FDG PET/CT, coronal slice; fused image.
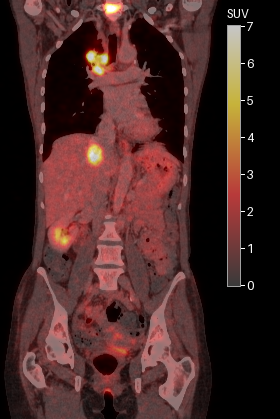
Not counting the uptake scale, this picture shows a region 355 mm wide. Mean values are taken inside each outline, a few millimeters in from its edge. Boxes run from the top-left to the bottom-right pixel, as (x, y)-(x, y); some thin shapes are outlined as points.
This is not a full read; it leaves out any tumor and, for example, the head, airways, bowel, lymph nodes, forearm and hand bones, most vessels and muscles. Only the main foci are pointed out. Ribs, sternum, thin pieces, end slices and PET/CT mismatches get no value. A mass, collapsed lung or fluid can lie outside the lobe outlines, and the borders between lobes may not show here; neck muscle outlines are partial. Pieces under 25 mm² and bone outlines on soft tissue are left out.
The plane lies in the middle of the trunk.
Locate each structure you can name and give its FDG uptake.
[{"structure": "right kidney", "location": "(48, 212)-(77, 251)", "uptake": "mean SUV 2.9, above the liver"}, {"structure": "liver", "location": "(43, 134)-(95, 223) and (137, 144)-(170, 157) and (107, 149)-(117, 174)", "uptake": "mean SUV 1.7"}, {"structure": "lower lobe of the left lung", "location": "(151, 107)-(183, 161)", "uptake": "mean SUV 0.3, well below the liver"}, {"structure": "lower lobe of the right lung", "location": "(43, 85)-(101, 159)", "uptake": "mean SUV 0.3, well below the liver"}, {"structure": "middle lobe of the right lung", "location": "(55, 80)-(98, 96)"}, {"structure": "upper lobe of the left lung", "location": "(130, 18)-(183, 112)", "uptake": "mean SUV 0.3, well below the liver"}, {"structure": "upper lobe of the right lung", "location": "(46, 22)-(95, 85)", "uptake": "mean SUV 0.3, well below the liver"}, {"structure": "pancreas", "location": "(135, 175)-(159, 206)", "uptake": "mean SUV 1.7, similar to the liver"}, {"structure": "stomach with its contents", "location": "(137, 151)-(176, 191)", "uptake": "mean SUV 2.1, above the liver"}, {"structure": "heart muscle", "location": "(130, 112)-(157, 139)"}, {"structure": "left atrium", "location": "(105, 86)-(140, 127)", "uptake": "mean SUV 1.1, below the liver"}, {"structure": "right atrium", "location": "(102, 115)-(111, 125)"}, {"structure": "left ventricle", "location": "(133, 117)-(146, 129)"}, {"structure": "aorta", "location": "(113, 153)-(132, 212) and (118, 46)-(136, 61)", "uptake": "mean SUV 1.4, below the liver"}, {"structure": "left iliac vein", "location": "outline (121, 274) (127, 278) (133, 291) (136, 293) (139, 302) (138, 307) (133, 302) (130, 293) (123, 288) (118, 281) (118, 277)", "uptake": "mean SUV 0.9, below the liver"}, {"structure": "right iliac vein", "location": "(84, 275)-(90, 292)"}, {"structure": "IVC", "location": "(90, 119)-(114, 232)", "uptake": "mean SUV 1.2, below the liver"}, {"structure": "portal or splenic vein", "location": "(138, 177)-(145, 183)"}, {"structure": "pulmonary artery", "location": "(93, 66)-(140, 85)", "uptake": "mean SUV 1.3, below the liver"}, {"structure": "left gluteus medius", "location": "(170, 280)-(194, 352)", "uptake": "mean SUV 0.7"}, {"structure": "right gluteus medius", "location": "(21, 276)-(47, 352)", "uptake": "mean SUV 0.7"}, {"structure": "left gluteus minimus", "location": "(164, 306)-(181, 352)", "uptake": "mean SUV 1.0"}, {"structure": "right gluteus minimus", "location": "outline (49, 299) (53, 310) (52, 319) (47, 336) (42, 346) (38, 349) (36, 348) (38, 338) (45, 320)", "uptake": "mean SUV 0.9"}, {"structure": "left iliopsoas muscle", "location": "outline (129, 240) (136, 248) (145, 269) (147, 296) (150, 298) (167, 286) (153, 311) (146, 309) (135, 292) (131, 281) (125, 253) (125, 247)", "uptake": "mean SUV 0.7"}, {"structure": "right iliopsoas muscle", "location": "outline (90, 233) (92, 235) (92, 244) (94, 245) (94, 253) (89, 265) (89, 274) (72, 307) (66, 309) (60, 303) (58, 297) (55, 296) (51, 280) (64, 290) (68, 288) (77, 250) (83, 239)", "uptake": "mean SUV 0.7"}, {"structure": "left iliac bone and acetabulum", "location": "outline (180, 271) (183, 273) (183, 277) (178, 280) (167, 295) (163, 310) (165, 332) (169, 338) (169, 344) (154, 348) (155, 365) (147, 366) (142, 371) (141, 355) (149, 334) (149, 319) (152, 312) (162, 302) (173, 278)", "uptake": "mean SUV 1.4"}, {"structure": "left ischiopubic ramus and ischium", "location": "(134, 377)-(140, 392)"}, {"structure": "right iliac bone and acetabulum", "location": "outline (38, 267) (42, 267) (45, 270) (51, 288) (66, 312) (66, 332) (73, 353) (72, 367) (68, 363) (62, 363) (58, 360) (62, 356) (62, 347) (57, 343) (48, 342) (46, 339) (54, 316) (55, 306) (48, 284) (37, 270)", "uptake": "mean SUV 1.3"}, {"structure": "right ischiopubic ramus and ischium", "location": "(74, 375)-(80, 390)"}, {"structure": "left clavicle", "location": "(148, 7)-(155, 11)"}, {"structure": "right clavicle", "location": "(71, 9)-(77, 16)"}, {"structure": "left femur", "location": "(151, 343)-(194, 409)", "uptake": "mean SUV 1.0"}, {"structure": "right femur", "location": "(23, 352)-(44, 387) and (45, 341)-(64, 359)", "uptake": "mean SUV 0.8"}, {"structure": "left humerus", "location": "(182, 0)-(200, 10)", "uptake": "mean SUV 0.5"}, {"structure": "right humerus", "location": "(24, 0)-(40, 15)", "uptake": "mean SUV 1.0"}, {"structure": "left scapula", "location": "(166, 4)-(170, 9)"}, {"structure": "vertebrae (parts of 7 levels)", "location": "(106, 0)-(120, 1) and (105, 2)-(120, 15) and (109, 16)-(117, 20) and (106, 215)-(110, 217) and (98, 222)-(120, 239) and (95, 245)-(122, 264) and (93, 269)-(122, 289)", "uptake": "mean SUV 1.7 away from the focus"}, {"structure": "right ribs", "location": "(98, 4)-(104, 10) and (73, 21)-(81, 30) and (55, 41)-(61, 47) and (46, 55)-(49, 60) and (42, 69)-(45, 76) and (41, 87)-(44, 94) and (41, 102)-(44, 111) and (41, 123)-(44, 132) and (40, 144)-(42, 153) and (39, 172)-(42, 181) and (40, 202)-(43, 206)"}, {"structure": "left ribs", "location": "(121, 5)-(126, 10) and (144, 14)-(151, 23) and (166, 36)-(171, 41) and (179, 52)-(182, 58) and (182, 68)-(184, 75) and (184, 87)-(186, 94) and (184, 105)-(186, 112) and (184, 126)-(186, 135) and (182, 147)-(185, 155) and (183, 175)-(186, 184)"}]
On PET there is increased uptake at (55, 229)-(59, 238) and (60, 237)-(67, 243), in or next to the right kidney (highest among them: SUV up to 5.5 here).
A focus of increased uptake lies at the edge of the spine, at (103, 2)-(120, 13); peak above the display maximum of SUV 7. A focus of increased uptake lies in the chest, right of the midline, next to the pulmonary artery and the upper lobe of the right lung, at (85, 49)-(112, 74); peak above the display maximum of SUV 7.
There is increased uptake at (87, 145)-(100, 163) (peak above the display maximum of SUV 7).